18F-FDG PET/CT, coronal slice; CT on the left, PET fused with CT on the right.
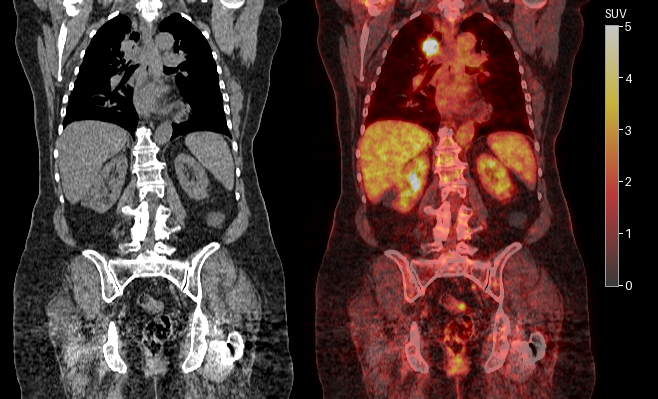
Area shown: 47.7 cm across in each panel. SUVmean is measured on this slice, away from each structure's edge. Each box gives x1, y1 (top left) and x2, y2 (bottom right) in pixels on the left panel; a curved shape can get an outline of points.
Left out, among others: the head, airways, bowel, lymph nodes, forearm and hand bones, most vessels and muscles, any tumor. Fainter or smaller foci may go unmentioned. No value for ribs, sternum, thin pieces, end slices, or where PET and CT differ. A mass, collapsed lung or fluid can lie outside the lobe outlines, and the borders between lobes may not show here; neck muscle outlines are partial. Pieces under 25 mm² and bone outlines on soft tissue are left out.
The plane lies in the back part of the trunk.
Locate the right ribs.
At x1=107 y1=11 x2=117 y2=18 and x1=90 y1=30 x2=94 y2=36 and x1=81 y1=51 x2=84 y2=57 and x1=74 y1=67 x2=78 y2=74 and x1=69 y1=82 x2=72 y2=89 and x1=62 y1=96 x2=66 y2=102 and x1=60 y1=109 x2=64 y2=115 and x1=59 y1=126 x2=61 y2=134 and x1=54 y1=150 x2=57 y2=156 and x1=55 y1=172 x2=58 y2=181 and x1=60 y1=195 x2=63 y2=201.
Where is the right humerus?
At x1=62 y1=0 x2=80 y2=1.
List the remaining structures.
Liver: x1=59 y1=122 x2=127 y2=203; SUVmean 3.0
Left gluteus medius: x1=203 y1=249 x2=257 y2=319; SUVmean 0.9
Right gluteus medius: x1=64 y1=255 x2=99 y2=316; SUVmean 0.8
Right middle lobe: x1=74 y1=77 x2=108 y2=89
Left femur: x1=219 y1=332 x2=242 y2=366; SUVmean 0.5
Left lower lobe: x1=170 y1=90 x2=231 y2=138; SUVmean 0.6
Left psoas: x1=165 y1=176 x2=183 y2=222; SUVmean 0.9
Right lower lobe: x1=62 y1=86 x2=136 y2=136; SUVmean 0.8
Right gluteus maximus: x1=48 y1=298 x2=82 y2=398; SUVmean 0.8
Right adrenal gland: x1=122 y1=140 x2=129 y2=151
Left hip bone: outline 211,242 216,242 219,246 204,259 199,270 201,290 199,308 207,323 212,328 215,327 208,337 211,344 205,348 199,366 184,372 182,365 191,349 191,335 189,334 191,331 191,318 198,303 183,290 186,286 187,272 191,267 191,260 205,245; SUVmean 1.3
Left ribs: x1=181 y1=13 x2=190 y2=20 and x1=202 y1=32 x2=207 y2=38 and x1=212 y1=52 x2=216 y2=59 and x1=217 y1=66 x2=221 y2=72 and x1=220 y1=81 x2=223 y2=89 and x1=222 y1=94 x2=227 y2=100 and x1=224 y1=105 x2=228 y2=113 and x1=227 y1=120 x2=231 y2=128 and x1=233 y1=142 x2=237 y2=149 and x1=236 y1=169 x2=238 y2=175 and x1=236 y1=193 x2=238 y2=199
Right hip bone: x1=102 y1=322 x2=125 y2=372; SUVmean 1.1
Pulmonary artery: x1=163 y1=54 x2=177 y2=66; SUVmean 2.3
Right ilium: outline 84,249 96,251 105,260 106,269 111,273 113,282 119,292 111,301 107,302 103,299 100,273 95,262 82,254; SUVmean 1.5
Left atrium: x1=140 y1=86 x2=157 y2=106
Vertebrae (parts of 11 levels): x1=140 y1=0 x2=158 y2=5 and x1=142 y1=4 x2=157 y2=16 and x1=144 y1=15 x2=153 y2=21 and x1=138 y1=127 x2=144 y2=130 and x1=136 y1=135 x2=152 y2=147 and x1=136 y1=150 x2=161 y2=166 and x1=134 y1=165 x2=163 y2=184 and x1=139 y1=185 x2=163 y2=198 and x1=122 y1=200 x2=147 y2=228 and x1=156 y1=204 x2=169 y2=220 and x1=131 y1=217 x2=146 y2=239 and x1=154 y1=217 x2=179 y2=237 and x1=120 y1=232 x2=139 y2=252 and x1=159 y1=236 x2=163 y2=237 and x1=154 y1=242 x2=174 y2=254 and x1=139 y1=249 x2=157 y2=256; SUVmean 2.1
Aorta: x1=151 y1=34 x2=172 y2=83 and x1=154 y1=122 x2=172 y2=143; SUVmean 2.3
Left scapula: x1=202 y1=0 x2=206 y2=1
Left upper lobe: x1=159 y1=13 x2=219 y2=95; SUVmean 0.6
Right upper lobe: x1=79 y1=15 x2=138 y2=78; SUVmean 0.7
Spleen: x1=185 y1=133 x2=233 y2=190; SUVmean 2.5
Right psoas: x1=118 y1=178 x2=134 y2=209; SUVmean 1.0
Left kidney: x1=175 y1=154 x2=207 y2=199; SUVmean 2.8
Sacrum: x1=107 y1=257 x2=188 y2=291; SUVmean 1.4
Left humerus: x1=220 y1=0 x2=243 y2=8; SUVmean 0.9
Right kidney: x1=83 y1=154 x2=127 y2=213; SUVmean 2.9
Right scapula: x1=58 y1=24 x2=66 y2=80 and x1=62 y1=2 x2=77 y2=14; SUVmean 1.4
On PET there is increased uptake at x1=106 y1=172 x2=116 y2=190, in or next to the right kidney (peak above SUV 5, the top of the scale).
A focus of increased uptake lies in the chest, right of the midline, next to the right upper lobe, at x1=120 y1=37 x2=134 y2=53; peak above SUV 5, the top of the scale.